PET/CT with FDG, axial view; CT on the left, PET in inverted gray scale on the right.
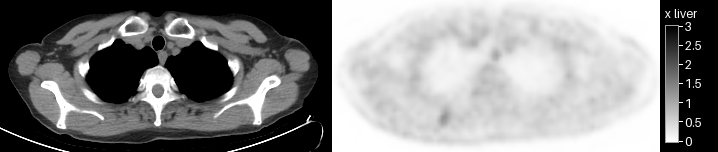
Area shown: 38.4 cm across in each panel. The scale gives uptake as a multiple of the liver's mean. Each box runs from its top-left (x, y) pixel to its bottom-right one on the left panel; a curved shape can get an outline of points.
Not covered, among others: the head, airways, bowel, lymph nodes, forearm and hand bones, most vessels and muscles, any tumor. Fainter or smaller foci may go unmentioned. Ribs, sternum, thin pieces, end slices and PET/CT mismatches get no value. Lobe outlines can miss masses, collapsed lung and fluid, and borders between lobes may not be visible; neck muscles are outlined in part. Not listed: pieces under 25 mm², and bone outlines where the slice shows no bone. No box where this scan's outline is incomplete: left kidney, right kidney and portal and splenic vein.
Thoracic level.
| Structure | Location | Uptake |
|---|---|---|
| left upper lobe | (166, 42) to (231, 100) | mean uptake 0.2 times the liver's |
| right upper lobe | (88, 41) to (157, 101) | mean uptake 0.2 times the liver's |
| left deep back muscles | (162, 102) to (186, 121) | mean uptake 0.6 times the liver's |
| right deep back muscles | (128, 102) to (153, 122) | mean uptake 0.6 times the liver's |
| left clavicle | (166, 19) to (197, 38) | mean uptake 0.5 times the liver's |
| right clavicle | (118, 18) to (146, 36) | mean uptake 0.5 times the liver's |
| left scapula | outline (272, 74) (280, 77) (280, 83) (265, 93) (259, 123) (255, 123) (254, 111) (246, 103) (229, 106) (220, 112) (228, 104) (251, 94) | mean uptake 0.5 times the liver's |
| right scapula | outline (45, 80) (54, 81) (71, 103) (80, 108) (92, 109) (100, 116) (69, 110) (64, 117) (64, 127) (57, 126) (59, 108) (55, 95) (42, 86) | - |
| vertebrae (parts of two levels) | (144, 66) to (169, 83) and outline (149, 83) (153, 84) (150, 90) (157, 99) (165, 91) (163, 83) (167, 83) (181, 97) (162, 106) (158, 125) (155, 124) (155, 109) (149, 102) (133, 101) | - |
| right ribs | (98, 39) to (112, 50) and (80, 64) to (88, 76) and (141, 80) to (144, 86) and (85, 90) to (99, 102) | - |
| left ribs | (202, 39) to (216, 50) and (228, 62) to (237, 74) and (222, 88) to (234, 101) | - |